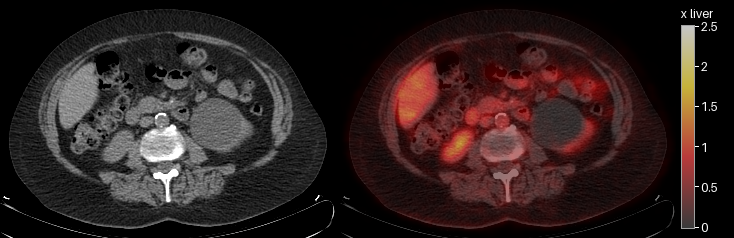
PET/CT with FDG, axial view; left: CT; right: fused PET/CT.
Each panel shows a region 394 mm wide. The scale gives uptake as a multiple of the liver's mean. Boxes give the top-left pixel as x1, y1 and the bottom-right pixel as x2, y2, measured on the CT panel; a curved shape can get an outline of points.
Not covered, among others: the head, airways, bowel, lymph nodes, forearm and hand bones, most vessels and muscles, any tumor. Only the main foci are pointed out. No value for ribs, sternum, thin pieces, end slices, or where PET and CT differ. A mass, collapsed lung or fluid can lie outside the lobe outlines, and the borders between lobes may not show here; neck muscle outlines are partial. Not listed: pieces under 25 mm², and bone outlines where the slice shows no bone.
The slice passes through the abdomen.
On this slice:
Left kidney: x1=213 y1=105 x2=251 y2=150
Right kidney: x1=104 y1=131 x2=132 y2=162; mean uptake 1.2 times the liver's
Liver: x1=59 y1=63 x2=96 y2=128; mean uptake on this slice 1.0 times the whole liver's mean
Pancreas: x1=138 y1=96 x2=162 y2=112; mean uptake 0.7 times the liver's
Aorta: x1=155 y1=113 x2=168 y2=126
Inferior vena cava: x1=140 y1=116 x2=151 y2=126
Left deep back muscles: x1=172 y1=173 x2=220 y2=203; mean uptake 0.2 times the liver's
Right deep back muscles: x1=113 y1=180 x2=163 y2=204; mean uptake 0.3 times the liver's
Left psoas: x1=186 y1=138 x2=204 y2=163; mean uptake 0.2 times the liver's
Right psoas: x1=127 y1=142 x2=141 y2=169; mean uptake 0.3 times the liver's
Vertebrae (parts of two levels): x1=146 y1=127 x2=176 y2=137 and x1=146 y1=148 x2=182 y2=161 and outline 172,170 176,170 177,174 172,176 168,181 169,201 167,201 166,186 160,178 155,178 154,174 167,174